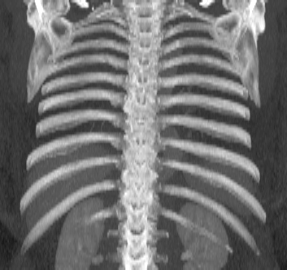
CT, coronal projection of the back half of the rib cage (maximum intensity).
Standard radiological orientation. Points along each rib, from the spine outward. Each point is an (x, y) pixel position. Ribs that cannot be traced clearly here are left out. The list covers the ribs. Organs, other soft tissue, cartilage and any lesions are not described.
Right 1st rib: (114, 9) (94, 12)
Right 2nd rib: (115, 18) (75, 24)
Right 3rd rib: (116, 29) (95, 28) (76, 33)
Right 4th rib: (116, 45) (96, 44) (75, 46)
Right 5th rib: (115, 61) (94, 59) (74, 61)
Right 6th rib: (114, 78) (93, 76) (72, 80)
Right 7th rib: (112, 97) (91, 94) (70, 98)
Right 8th rib: (112, 117) (91, 114) (70, 120)
Right 9th rib: (111, 138) (90, 138) (69, 144)
Right 10th rib: (111, 159) (90, 162) (68, 170)
Right 11th rib: (109, 184) (88, 190) (67, 203)
Right 12th rib: (108, 212) (87, 220) (66, 228)
Left 1st rib: (193, 8)
Left 2nd rib: (214, 18)
Left 3rd rib: (175, 29) (195, 26)
Left 4th rib: (175, 44) (196, 41) (216, 46)
Left 5th rib: (174, 61) (195, 59) (215, 62)
Left 6th rib: (172, 80) (193, 78) (213, 82)
Left 7th rib: (170, 100) (191, 99) (212, 104)
Left 8th rib: (170, 120) (191, 122) (211, 127)
Left 9th rib: (170, 141) (190, 146) (211, 153)
Left 10th rib: (169, 162) (189, 169) (210, 177)
Left 11th rib: (168, 189) (188, 192) (208, 202)
Left 12th rib: (166, 212) (187, 222) (208, 233)